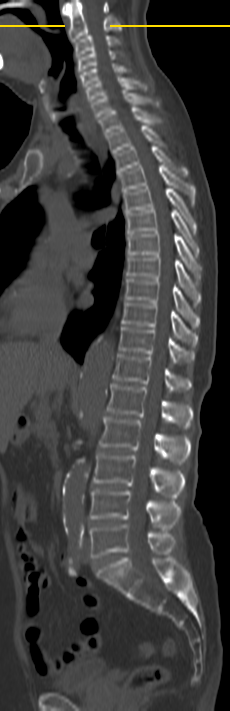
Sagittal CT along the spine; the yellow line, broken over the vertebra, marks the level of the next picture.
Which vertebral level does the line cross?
The slice is at C2.
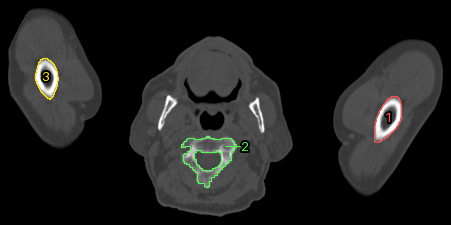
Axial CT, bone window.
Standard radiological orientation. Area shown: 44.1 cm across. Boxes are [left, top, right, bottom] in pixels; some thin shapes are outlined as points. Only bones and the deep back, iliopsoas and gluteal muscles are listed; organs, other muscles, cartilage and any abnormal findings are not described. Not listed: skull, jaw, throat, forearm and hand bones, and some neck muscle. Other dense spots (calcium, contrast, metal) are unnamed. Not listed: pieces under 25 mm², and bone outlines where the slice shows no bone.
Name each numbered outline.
1: left humerus
2: C2 vertebra
3: right humerus